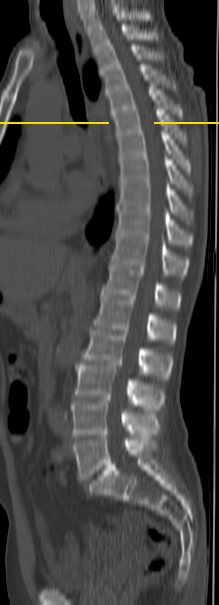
The yellow line on this side view shows where the following axial slice lies.
Level: T6.
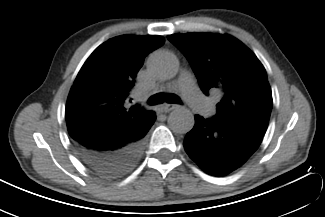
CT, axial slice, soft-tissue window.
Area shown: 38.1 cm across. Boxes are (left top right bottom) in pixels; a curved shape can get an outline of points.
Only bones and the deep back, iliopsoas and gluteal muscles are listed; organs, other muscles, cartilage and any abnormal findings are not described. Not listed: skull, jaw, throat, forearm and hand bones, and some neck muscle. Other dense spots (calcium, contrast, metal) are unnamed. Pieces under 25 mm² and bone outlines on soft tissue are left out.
Structures:
T6 vertebra: (150 126 175 152) and (148 160 180 176)
Part of T7: (149 159 157 162)
Left 4th rib: (255 50 270 72)
Left 5th rib: (272 87 278 106)
Left 6th rib: (263 123 273 149)
Left 7th rib: outline 189,164 214,178 236,176 236,179 227,184 213,183 196,174
Right 3rd rib: (73 42 100 77)
Right 4th rib: (58 104 64 122)
Right 5th rib: (60 133 68 148)
Right 6th rib: (70 157 85 175)
Right 7th rib: (118 154 147 186)
Sternum: (148 22 173 34)
Left scapula: outline 295,113 297,119 292,128 287,130 281,137 277,149 271,156 260,162 264,156 269,154 276,147 281,133 285,131 291,117
Right scapula: outline 35,133 39,133 42,136 56,162 64,170 80,178 84,184 60,168 46,148 38,146 34,138
Left deep back muscles: (168 168 196 189)
Right deep back muscles: (135 170 160 192)